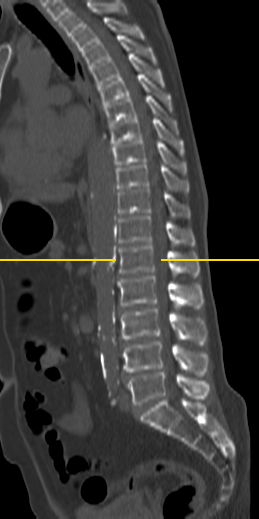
Sagittal CT along the spine; the yellow line, broken over the vertebra, marks the level of the next picture.
The slice is at L1.
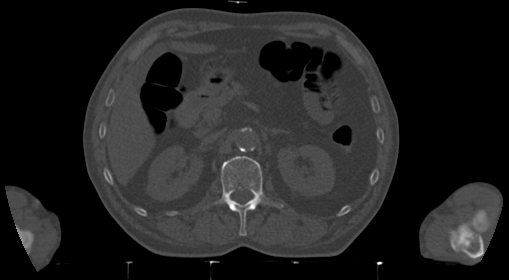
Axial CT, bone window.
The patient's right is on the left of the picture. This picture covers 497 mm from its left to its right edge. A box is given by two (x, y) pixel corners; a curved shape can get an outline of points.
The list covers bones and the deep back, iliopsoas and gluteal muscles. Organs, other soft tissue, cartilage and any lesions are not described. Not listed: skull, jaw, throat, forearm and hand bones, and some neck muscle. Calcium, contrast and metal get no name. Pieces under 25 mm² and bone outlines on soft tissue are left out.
[{"structure": "L1 vertebra", "location": "outline (235, 156) (247, 156) (259, 164) (263, 197) (280, 204) (275, 206) (260, 201) (254, 209) (249, 209) (245, 213) (245, 235) (238, 234) (240, 215) (225, 201) (215, 203) (223, 197) (221, 165)"}, {"structure": "left 8th rib", "location": "(371, 96)-(379, 111)"}, {"structure": "left 9th rib", "location": "(377, 128)-(384, 143)"}, {"structure": "left 10th rib", "location": "(371, 168)-(377, 183)"}, {"structure": "left 11th rib", "location": "(337, 205)-(350, 215)"}, {"structure": "right 8th rib", "location": "(106, 88)-(114, 104)"}, {"structure": "right 9th rib", "location": "(100, 122)-(105, 137)"}, {"structure": "right 10th rib", "location": "(104, 168)-(113, 183)"}, {"structure": "right 11th rib", "location": "(134, 207)-(145, 215)"}, {"structure": "right 12th rib", "location": "(166, 212)-(176, 215)"}, {"structure": "right humerus", "location": "(17, 228)-(32, 247)"}, {"structure": "left deep back muscles", "location": "(249, 210)-(322, 243)"}, {"structure": "right deep back muscles", "location": "(161, 213)-(236, 241)"}, {"structure": "right psoas", "location": "(211, 184)-(216, 192)"}]